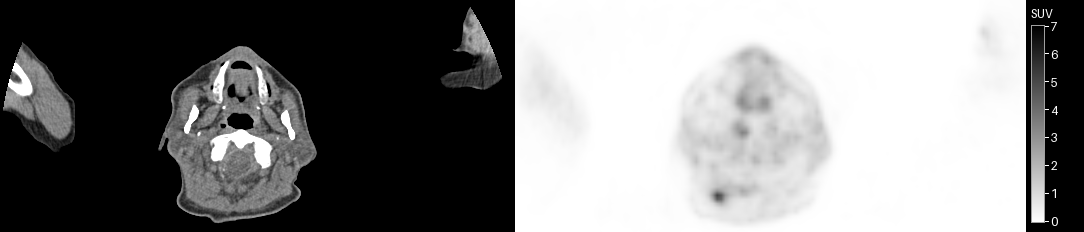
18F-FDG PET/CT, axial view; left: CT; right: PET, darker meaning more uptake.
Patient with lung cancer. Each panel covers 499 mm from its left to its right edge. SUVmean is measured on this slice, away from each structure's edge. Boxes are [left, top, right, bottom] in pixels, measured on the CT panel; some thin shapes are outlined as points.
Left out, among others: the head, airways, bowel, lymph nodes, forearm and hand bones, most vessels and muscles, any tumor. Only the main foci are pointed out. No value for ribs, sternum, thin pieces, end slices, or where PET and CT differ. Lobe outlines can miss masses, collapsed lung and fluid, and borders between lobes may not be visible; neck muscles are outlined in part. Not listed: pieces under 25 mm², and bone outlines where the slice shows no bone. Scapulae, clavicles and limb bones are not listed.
Level of the upper cervical spine.
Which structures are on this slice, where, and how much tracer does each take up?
On this slice:
Cervical vertebrae (parts of two levels): outline 240,130 270,145 268,166 263,167 261,164 264,151 253,140 237,137 217,146 212,143 212,139 221,134 236,133 and [235, 138, 245, 146]
There is a focus of increased uptake at the level of the upper neck, right of the midline, behind the spine (peak SUV 5.1 in this picture), at [197, 190, 211, 202]. There is a focus of increased uptake at the level of the upper neck, right of the midline, next to the spine (peak SUV 3.4 in this picture), at [221, 126, 232, 133]. Focal uptake at the level of the upper neck, right of the midline, in front of the spine, at [222, 94, 236, 108]: peak SUV 3.1 in this picture. There is a focus of increased uptake at the level of the upper neck, near the midline, in front of the spine (peak SUV 3.0 in this picture), at [244, 98, 253, 108]. At the edge of a vertebra, degenerative change or muscle can take up FDG; infection, inflammation or a tumor can look the same.